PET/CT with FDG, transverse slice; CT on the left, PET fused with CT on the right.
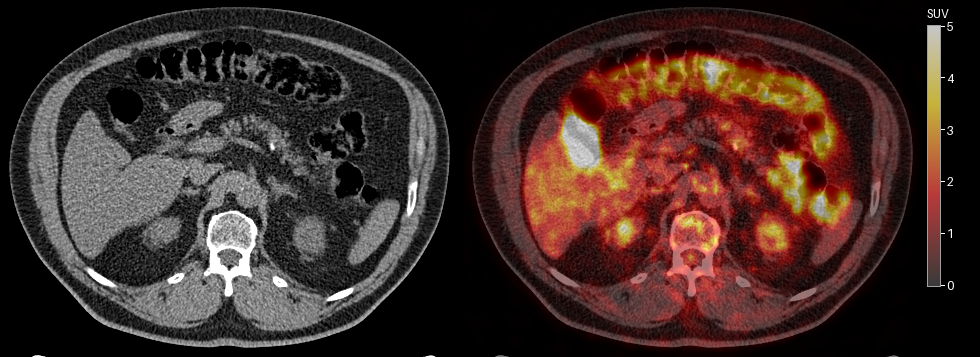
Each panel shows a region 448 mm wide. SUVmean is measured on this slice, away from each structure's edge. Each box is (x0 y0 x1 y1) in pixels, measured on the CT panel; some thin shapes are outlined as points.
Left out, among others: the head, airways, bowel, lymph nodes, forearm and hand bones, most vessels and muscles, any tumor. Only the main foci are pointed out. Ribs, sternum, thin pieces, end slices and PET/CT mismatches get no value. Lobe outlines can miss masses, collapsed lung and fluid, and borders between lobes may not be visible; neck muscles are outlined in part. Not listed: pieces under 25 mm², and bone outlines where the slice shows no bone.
Abdominal level.
The left adrenal gland is at (272 180 297 199). The right adrenal gland is at (181 186 199 196). Left kidney, (294 215 325 252), SUVmean 2.8, above the liver. The right kidney is at (143 217 180 245), SUVmean 3.2, above the liver. Liver, (61 110 200 257), SUVmean 2.2 away from the focus. The pancreas is at outline 251,113 274,124 281,132 287,132 290,148 297,150 303,158 307,176 294,174 287,160 281,162 281,152 268,142 262,131 248,129 241,123 239,134 224,137 221,123 231,118 240,123 243,116, SUVmean 1.6 outside the focus, below the liver. Spleen at (349 200 399 263). The stomach is at (178 100 222 123), SUVmean 1.1, below the liver. Aorta, (235 181 262 206), SUVmean 2.0, similar to the liver. The inferior vena cava is at (188 163 217 185), SUVmean 1.6, below the liver. Portal and splenic vein, (188 136 262 152), SUVmean 1.4, below the liver. Left deep back muscles (237 273 314 326): SUVmean 0.9. Right deep back muscles, (140 272 220 322), SUVmean 0.7. The vertebrae (parts of two levels) are at (204 210 256 277) and outline 218,264 228,270 239,266 245,272 245,274 235,274 231,277 231,292 228,296 224,294 224,289 228,283 226,277 222,272 214,272, SUVmean 2.2. Right ribs: (87 267 113 285) and (168 273 182 282). Left ribs at (408 181 416 214) and (274 277 287 286) and (329 287 353 299).
Increased uptake in or close to the right kidney lies at (156 223 166 233); peak SUV 4.9 in this picture.
A focus of increased uptake lies at the edge of the liver, at (99 114 136 169); peak above SUV 5, the top of the scale. A focus of increased uptake lies over the pancreas, at (308 174 313 181); peak SUV 4.4 in this picture.
Further areas of uptake in the abdomen or pelvis: (322 159 338 208), (240 60 263 87), (349 195 367 219), (356 134 366 143), (313 97 321 103) and (299 91 305 99); highest among them: peak above SUV 5, the top of the scale.